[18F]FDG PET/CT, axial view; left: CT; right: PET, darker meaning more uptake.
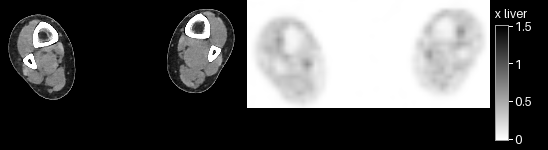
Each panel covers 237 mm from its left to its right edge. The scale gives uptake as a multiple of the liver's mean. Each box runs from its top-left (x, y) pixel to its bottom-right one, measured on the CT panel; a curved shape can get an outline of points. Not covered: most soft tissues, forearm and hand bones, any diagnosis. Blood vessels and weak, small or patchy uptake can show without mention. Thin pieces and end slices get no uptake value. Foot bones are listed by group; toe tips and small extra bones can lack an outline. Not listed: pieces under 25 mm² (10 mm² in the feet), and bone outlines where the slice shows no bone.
Lower legs.
Structures:
- Left fibula: (208, 45) to (220, 61)
- Right fibula: (24, 52) to (35, 68)
- Left tibia: (185, 14) to (211, 39); mean uptake 0.1 times the liver's
- Right tibia: (33, 22) to (57, 47); mean uptake 0.1 times the liver's